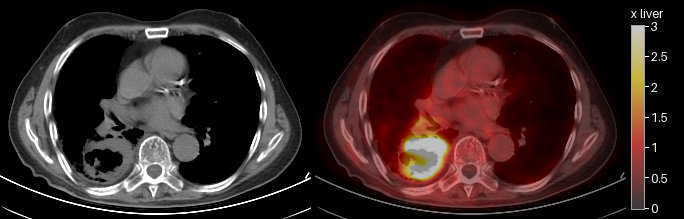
FDG PET/CT, axial slice; CT on the left, PET fused with CT on the right.
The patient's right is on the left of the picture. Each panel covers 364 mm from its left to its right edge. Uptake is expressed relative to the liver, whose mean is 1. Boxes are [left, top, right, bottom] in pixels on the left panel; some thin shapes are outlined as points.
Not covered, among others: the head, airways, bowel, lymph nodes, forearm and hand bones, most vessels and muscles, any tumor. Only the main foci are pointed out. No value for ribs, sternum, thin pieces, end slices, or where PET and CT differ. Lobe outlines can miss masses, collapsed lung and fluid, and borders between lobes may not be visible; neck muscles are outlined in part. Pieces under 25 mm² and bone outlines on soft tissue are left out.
Thoracic level.
On this slice:
Left lower lobe: [180, 118, 254, 184]; mean uptake 0.3 times the liver's
Right lower lobe: outline 86,126 96,126 85,143 83,172 97,182 110,182 120,177 112,183 90,183 67,161 62,148 60,128 and [126, 128, 142, 140]; mean uptake 0.7 times the liver's
Right middle lobe: [56, 50, 119, 127]; mean uptake 0.4 times the liver's
Left upper lobe: [165, 36, 260, 130]; mean uptake 0.3 times the liver's
Right upper lobe: [71, 36, 125, 57]
Left atrium: [145, 98, 181, 127]; mean uptake 0.8 times the liver's
Aorta: [172, 134, 198, 162] and [126, 68, 149, 93]; mean uptake 0.7 times the liver's
Junction of the right ventricular outflow tract and the main pulmonary artery: [152, 50, 183, 82]; mean uptake 0.7 times the liver's
Left deep back muscles: [157, 186, 187, 199]
Right deep back muscles: [122, 186, 148, 200]
Left scapula: [258, 133, 281, 160]
Right scapula: [25, 120, 51, 162]
Sternum: [145, 27, 168, 38]
Vertebrae (parts of two levels): [126, 136, 180, 190] and [149, 185, 157, 195]; mean uptake 0.8 times the liver's
Right ribs: [55, 44, 75, 72] and [44, 93, 50, 116] and [50, 124, 56, 144] and [58, 154, 74, 181] and [88, 180, 127, 195]
Left ribs: [227, 40, 247, 53] and [256, 72, 264, 90] and [259, 103, 266, 120] and [248, 132, 259, 158] and outline 233,176 233,180 221,189 213,191 196,190 200,187 220,183
Increased uptake in the chest, right of the midline, next to the right lower lobe covers [86, 117, 135, 181] (peak over 3 x liver, where the scale ends).